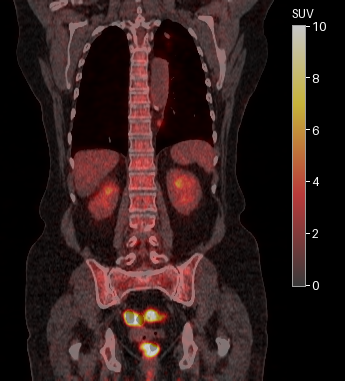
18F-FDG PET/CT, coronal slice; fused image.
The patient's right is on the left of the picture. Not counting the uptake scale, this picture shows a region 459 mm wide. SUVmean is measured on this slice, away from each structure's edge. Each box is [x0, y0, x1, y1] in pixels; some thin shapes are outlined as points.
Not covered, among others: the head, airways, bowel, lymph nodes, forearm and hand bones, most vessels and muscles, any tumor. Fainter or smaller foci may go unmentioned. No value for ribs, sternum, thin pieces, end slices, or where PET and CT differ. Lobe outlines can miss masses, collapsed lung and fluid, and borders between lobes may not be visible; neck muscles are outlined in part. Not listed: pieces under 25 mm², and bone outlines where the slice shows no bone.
The plane lies in the back part of the trunk.
Anatomy and uptake:
- Left kidney: [166, 169, 201, 213]; SUVmean about 2.8
- Right kidney: [88, 180, 117, 219]; SUVmean about 2.8
- Liver: [74, 150, 118, 196]; SUVmean about 1.8
- Left lower lobe: [154, 38, 211, 151]; SUVmean about 0.4
- Right lower lobe: [72, 60, 127, 153]; SUVmean about 0.3
- Left upper lobe: [156, 21, 197, 53]; SUVmean about 0.4
- Right upper lobe: [81, 26, 127, 83]; SUVmean about 0.3
- Spleen: [170, 139, 212, 172]; SUVmean about 1.7
- Aorta: [151, 58, 168, 108]; SUVmean about 1.3
- Left deep back muscles: [142, 0, 157, 18]; SUVmean about 0.6
- Right deep back muscles: [120, 0, 135, 20]; SUVmean about 0.8
- Left gluteus maximus: [209, 287, 248, 380]; SUVmean about 0.4
- Right gluteus maximus: [49, 293, 77, 380]; SUVmean about 0.4
- Left gluteus medius: [195, 259, 223, 318] and [219, 321, 229, 333]; SUVmean about 0.6
- Right gluteus medius: [71, 263, 94, 314]; SUVmean about 0.6
- Left psoas: [156, 190, 171, 247]; SUVmean about 0.9
- Right psoas: [114, 188, 127, 245]; SUVmean about 0.9
- Left ilium: [172, 253, 202, 305]; SUVmean about 2.1
- Left hip bone: [179, 323, 196, 369]; SUVmean about 1.0
- Right ilium: [86, 259, 116, 309]; SUVmean about 2.3
- Right hip bone: [100, 328, 120, 371]; SUVmean about 1.3
- Sacrum: [107, 265, 178, 301]; SUVmean about 2.1
- Right clavicle: [71, 0, 80, 3]
- Left femur: [216, 338, 228, 356]
- Right femur: [69, 343, 79, 359]
- Left scapula: outline 205,13 211,13 212,15 215,42 224,53 224,74 221,87 217,87 219,62 213,34 208,24 198,18 and [224, 0, 230, 1]; SUVmean about 1.1
- Right scapula: outline 70,21 84,21 84,23 83,24 83,25 82,25 81,26 81,27 77,27 76,28 76,29 75,29 74,30 74,31 70,38 70,42 69,43 69,48 68,49 68,53 69,54 69,63 68,64 68,67 67,68 67,70 66,71 66,78 69,83 69,87 67,87 67,84 66,83 66,81 65,80 65,68 67,65 67,47 68,46 68,41 69,41 70,40 70,30 68,27 68,24 70,22 and [50, 0, 66, 10]; SUVmean about 0.9
- Vertebrae (parts of 17 levels): [137, 8, 141, 14] and [135, 15, 143, 23] and [142, 19, 153, 29] and [123, 21, 139, 31] and [131, 30, 137, 48] and [142, 34, 149, 48] and [130, 49, 147, 63] and [129, 64, 146, 76] and [129, 77, 148, 91] and [128, 92, 149, 104] and [128, 105, 150, 117] and [128, 120, 151, 134] and [128, 135, 153, 151] and [128, 154, 153, 170] and [128, 173, 155, 189] and [128, 193, 155, 211] and [129, 214, 153, 230] and [126, 236, 135, 247] and [149, 236, 157, 245] and [150, 250, 167, 262] and [116, 251, 134, 264]; SUVmean about 2.4
- Right ribs: [109, 21, 124, 27] and [93, 26, 106, 35] and [127, 34, 131, 40] and [83, 43, 89, 52] and [129, 45, 132, 52] and [79, 58, 83, 67] and [76, 73, 80, 80] and [74, 88, 78, 98] and [71, 109, 73, 119] and [68, 131, 70, 144] and [70, 158, 73, 168] and [70, 193, 73, 200]
- Left ribs: [154, 21, 159, 25] and [189, 28, 196, 38] and [149, 32, 152, 40] and [197, 47, 202, 55] and [202, 64, 206, 70] and [205, 79, 209, 85] and [205, 94, 211, 102] and [210, 111, 214, 119] and [212, 131, 216, 142] and [213, 156, 216, 164] and [211, 184, 215, 192]
On PET there is increased uptake at [174, 178, 182, 189], in or next to the left kidney (peak SUV 5.9 in this picture). Increased uptake in or close to the right kidney lies at [105, 188, 112, 194]; peak SUV 5.1 in this picture.
Focal uptake in the chest, left of the midline, next to the left lower lobe, at [158, 122, 161, 125]: peak SUV 2.9 in this picture.
There is increased uptake at [123, 308, 164, 326] and [139, 342, 158, 357] (brightest of these: peak over SUV 10, where the scale ends).